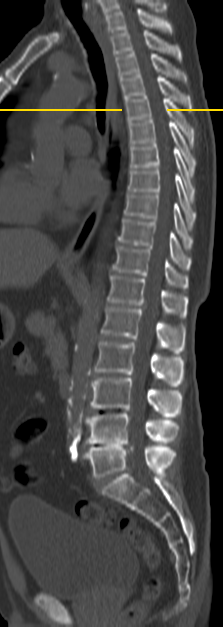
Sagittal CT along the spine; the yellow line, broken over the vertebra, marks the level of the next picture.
Level: T5.
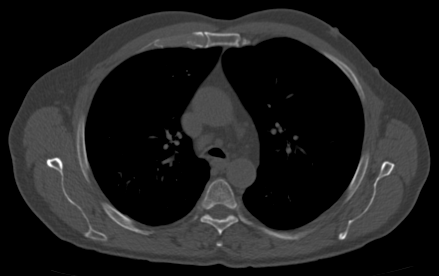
Transverse CT slice, bone window.
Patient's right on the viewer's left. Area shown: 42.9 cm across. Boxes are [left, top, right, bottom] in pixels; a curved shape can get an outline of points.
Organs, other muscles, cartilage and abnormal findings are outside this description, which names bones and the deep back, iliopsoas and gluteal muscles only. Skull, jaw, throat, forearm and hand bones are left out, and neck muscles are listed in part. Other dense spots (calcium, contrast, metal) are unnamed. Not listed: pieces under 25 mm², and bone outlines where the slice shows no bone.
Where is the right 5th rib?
Outline 102,203 129,218 136,229 152,233 144,234 125,228 105,211.
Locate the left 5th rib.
Outline 365,154 367,154 367,163 363,177 355,191 345,202 348,196 348,187 358,169 361,158.
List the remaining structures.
Right scapula: outline 54,157 62,162 63,186 67,195 82,210 91,227 105,235 104,240 85,235 88,229 86,219 64,194 60,173 46,163
Left 6th rib: [238, 208, 306, 237]
Right 4th rib: [77, 117, 89, 182]
Left scapula: outline 385,161 393,164 392,170 378,180 372,202 350,224 345,237 340,239 339,235 348,222 368,205 374,191 372,185
Right deep back muscles: [179, 226, 213, 248]
Left 4th rib: [324, 54, 364, 99]
T5 vertebra: [202, 180, 236, 208] and [201, 215, 238, 233]
Left deep back muscles: [225, 226, 263, 251]
Sternum: [205, 32, 240, 46]